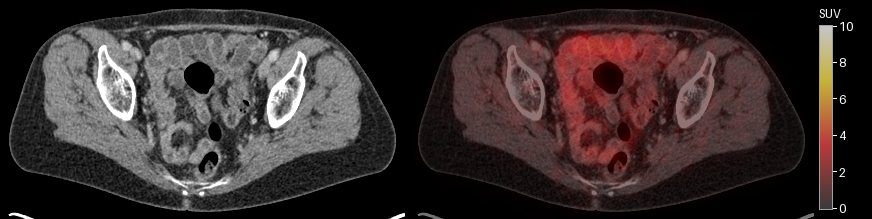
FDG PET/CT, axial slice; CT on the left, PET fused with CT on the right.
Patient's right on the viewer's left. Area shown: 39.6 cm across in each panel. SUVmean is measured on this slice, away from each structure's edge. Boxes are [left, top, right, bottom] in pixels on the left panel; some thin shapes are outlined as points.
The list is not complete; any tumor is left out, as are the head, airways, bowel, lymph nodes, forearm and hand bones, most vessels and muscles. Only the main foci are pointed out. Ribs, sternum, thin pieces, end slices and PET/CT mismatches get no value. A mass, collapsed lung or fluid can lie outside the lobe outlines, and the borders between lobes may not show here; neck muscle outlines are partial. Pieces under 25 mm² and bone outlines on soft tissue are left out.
Pelvis.
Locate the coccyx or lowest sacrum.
Outline 166,175 170,175 174,180 193,181 194,183 216,183 221,178 228,178 228,180 225,183 205,188 202,194 199,191 188,191 185,194 183,186.
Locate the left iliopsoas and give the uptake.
Outline 305,38 316,41 317,48 313,53 300,51 282,77 269,82 266,77 269,67 281,52; SUVmean 0.9.
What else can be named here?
Right external iliac or femoral artery: [121, 41, 130, 49]
Left gluteus minimus: outline 318,58 330,61 327,85 307,113 292,120 311,86 314,63; SUVmean 0.8
Left external iliac vein: [258, 58, 270, 77]
Right ilium and acetabulum: [97, 46, 134, 120]; SUVmean 0.8
Right gluteus maximus: outline 49,103 66,114 79,115 92,123 110,127 130,140 164,175 167,185 151,182 90,146 58,134 48,114; SUVmean 0.6
Right gluteus medius: [46, 47, 85, 114]; SUVmean 0.8
Right external iliac or femoral vein: [129, 47, 140, 59]
Right gluteus minimus: [71, 46, 105, 109]; SUVmean 0.9
Right iliopsoas: [89, 32, 133, 73]; SUVmean 0.8
Left gluteus maximus: outline 352,126 353,131 344,145 300,154 275,166 259,179 241,180 245,167 281,138 306,130; SUVmean 0.6
Left ilium: [268, 52, 305, 126]; SUVmean 0.7
Urinary bladder: [163, 43, 180, 64]
Left external iliac artery: [268, 49, 279, 60]
Left gluteus medius: [291, 63, 356, 131]; SUVmean 0.7